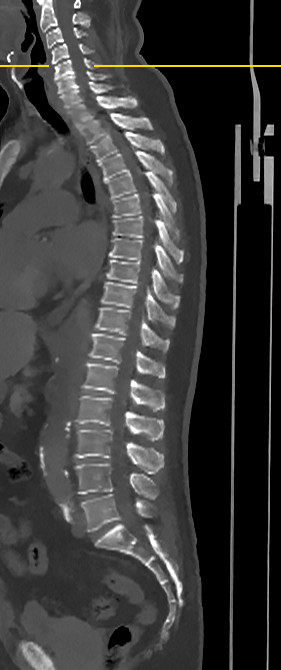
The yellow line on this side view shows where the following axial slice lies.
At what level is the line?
The slice is at C5.
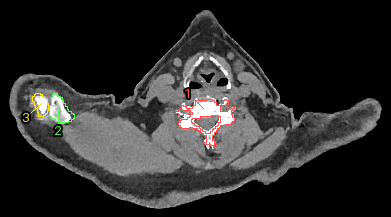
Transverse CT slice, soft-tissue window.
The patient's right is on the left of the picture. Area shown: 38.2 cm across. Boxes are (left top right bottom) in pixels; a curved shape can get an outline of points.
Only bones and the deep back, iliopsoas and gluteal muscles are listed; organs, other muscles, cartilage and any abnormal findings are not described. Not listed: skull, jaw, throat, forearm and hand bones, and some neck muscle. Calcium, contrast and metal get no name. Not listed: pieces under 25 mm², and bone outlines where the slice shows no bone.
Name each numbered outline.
1: C5 vertebra
2: right clavicle
3: right scapula